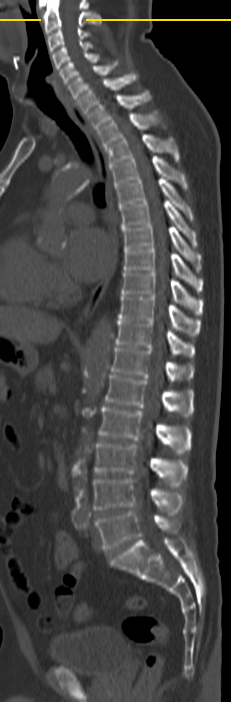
Sagittal CT along the spine; the yellow line, broken over the vertebra, marks the level of the next picture.
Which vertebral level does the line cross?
Level: C2.
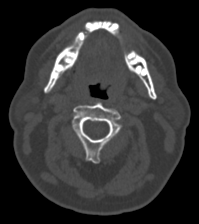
Transverse CT slice, bone window.
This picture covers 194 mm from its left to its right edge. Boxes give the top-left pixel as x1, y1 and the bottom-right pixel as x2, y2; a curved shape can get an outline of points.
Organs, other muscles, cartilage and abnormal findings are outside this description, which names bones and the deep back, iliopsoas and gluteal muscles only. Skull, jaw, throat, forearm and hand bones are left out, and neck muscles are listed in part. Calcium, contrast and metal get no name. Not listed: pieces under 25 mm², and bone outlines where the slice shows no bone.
[{"structure": "C2 vertebra", "location": "x1=72 y1=104 x2=120 y2=163"}]